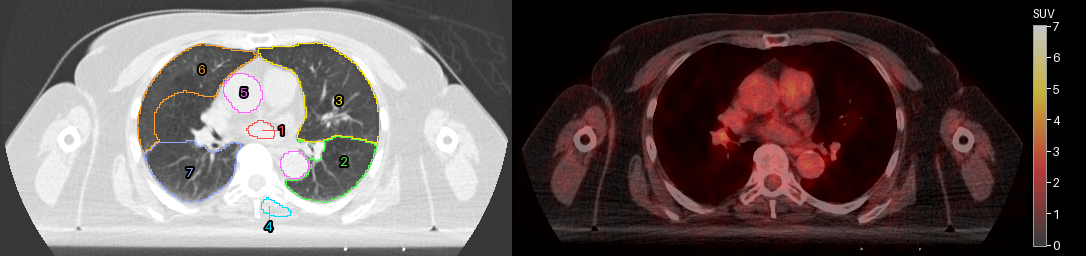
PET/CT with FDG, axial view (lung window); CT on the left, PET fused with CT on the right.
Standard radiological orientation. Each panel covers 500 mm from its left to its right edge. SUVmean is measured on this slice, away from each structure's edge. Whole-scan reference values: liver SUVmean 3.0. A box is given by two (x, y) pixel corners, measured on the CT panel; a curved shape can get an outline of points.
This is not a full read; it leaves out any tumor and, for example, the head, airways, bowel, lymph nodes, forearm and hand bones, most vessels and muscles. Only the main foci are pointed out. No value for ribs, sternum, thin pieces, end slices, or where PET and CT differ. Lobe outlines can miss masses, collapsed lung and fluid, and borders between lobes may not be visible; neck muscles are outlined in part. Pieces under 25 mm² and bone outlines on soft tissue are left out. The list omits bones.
Chest.
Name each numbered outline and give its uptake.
1: left atrium
2: left lower lobe, SUVmean 0.6, well below the liver
3: left upper lobe, SUVmean 0.6, well below the liver
4: left deep back muscles, SUVmean 0.7
5: aorta, SUVmean 2.4, below the liver
6: right upper lobe, SUVmean 0.5, well below the liver
7: right lower lobe, SUVmean 0.6, well below the liver
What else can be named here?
Right middle lobe: (155, 91)-(213, 141); SUVmean 0.3, well below the liver
Pulmonary artery: (263, 70)-(296, 105); SUVmean 2.5, below the liver
Right deep back muscles: (221, 197)-(251, 216); SUVmean 0.8